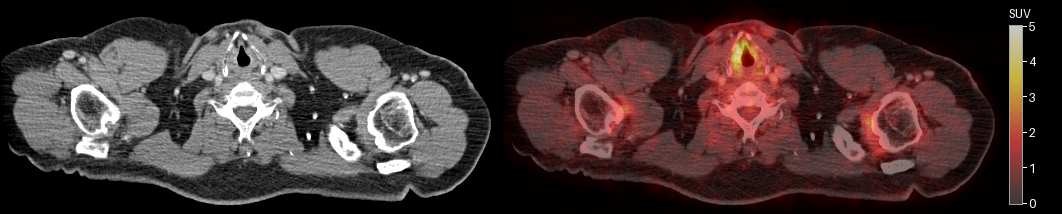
[18F]FDG PET/CT, transverse slice; left: CT; right: fused PET/CT.
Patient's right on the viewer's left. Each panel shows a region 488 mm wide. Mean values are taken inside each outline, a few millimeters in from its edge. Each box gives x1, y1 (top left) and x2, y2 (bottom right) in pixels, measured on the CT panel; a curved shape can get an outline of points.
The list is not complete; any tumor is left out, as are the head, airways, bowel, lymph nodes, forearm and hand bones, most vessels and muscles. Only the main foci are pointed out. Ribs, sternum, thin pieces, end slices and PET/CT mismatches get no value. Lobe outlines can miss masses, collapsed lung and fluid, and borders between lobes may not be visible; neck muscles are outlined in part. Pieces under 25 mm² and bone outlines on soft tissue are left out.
Level of the middle cervical spine.
Left deep back muscles (part) x1=255 y1=127 x2=276 y2=156: SUVmean 0.9. Right deep back muscles (part), x1=206 y1=129 x2=233 y2=154, SUVmean 0.9. Left clavicle x1=328 y1=126 x2=361 y2=159: SUVmean 0.5. The left humerus is at x1=367 y1=92 x2=417 y2=152, SUVmean 0.8. The right humerus is at x1=71 y1=84 x2=118 y2=134, SUVmean 0.8. Left scapula x1=377 y1=159 x2=408 y2=173: SUVmean 0.3. The right scapula is at x1=77 y1=135 x2=107 y2=157, SUVmean 0.5. Cervical vertebrae (parts of two levels), x1=234 y1=83 x2=251 y2=91 and outline 233,90 238,98 250,97 256,92 263,104 276,98 280,100 270,113 253,124 249,140 246,137 239,140 239,128 210,102 226,105 229,102 227,96, SUVmean 1.6.
A focus of increased uptake lies in the middle of the neck, right of the midline, in front of the spine, at x1=229 y1=44 x2=240 y2=62; peak SUV 4.7 in this picture.